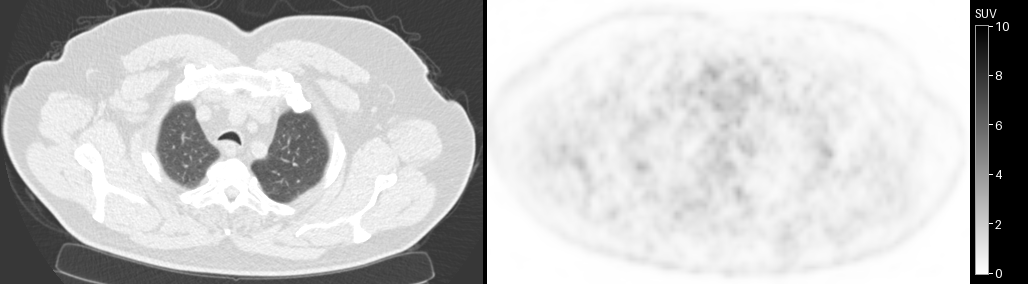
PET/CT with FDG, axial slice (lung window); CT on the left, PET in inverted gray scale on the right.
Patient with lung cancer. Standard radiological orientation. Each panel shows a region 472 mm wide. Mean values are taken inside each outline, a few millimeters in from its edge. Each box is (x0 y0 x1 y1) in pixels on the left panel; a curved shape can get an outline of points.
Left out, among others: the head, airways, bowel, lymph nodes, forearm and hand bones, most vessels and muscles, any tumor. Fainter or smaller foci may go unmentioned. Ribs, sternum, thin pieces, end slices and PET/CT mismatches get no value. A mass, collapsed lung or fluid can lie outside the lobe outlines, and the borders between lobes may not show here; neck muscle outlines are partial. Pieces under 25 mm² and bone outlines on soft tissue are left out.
Level of the thoracic inlet.
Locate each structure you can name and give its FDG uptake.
On this slice:
- Left upper lobe: (251 110 328 203); SUVmean 0.6
- Right upper lobe: (157 102 219 187); SUVmean 0.8
- Left deep back muscles: (234 208 267 236); SUVmean 0.9
- Right deep back muscles: (191 204 223 233); SUVmean 1.1
- Left scapula: outline 389,174 396,176 395,182 377,194 373,205 360,219 361,227 369,234 365,240 354,240 349,221 343,224 341,221 324,230 312,227 300,232 310,224 328,224 355,214 369,202 377,177; SUVmean 0.9
- Right scapula: outline 84,144 91,144 98,151 107,180 142,202 111,192 104,198 103,219 94,218 96,200 92,174 75,157 76,150; SUVmean 1.6
- Sternum: (213 67 274 95)
- Vertebrae (parts of two levels): (212 159 248 176) and outline 218,183 230,183 222,188 229,205 240,193 234,184 239,183 247,185 248,193 259,200 267,212 257,212 243,203 229,209 220,201 195,206 195,200 213,191; SUVmean 1.4
- Right ribs: (174 69 199 101) and (143 154 160 181) and outline 210,177 215,182 212,188 188,203 182,200 181,196 184,193 204,186
- Left ribs: outline 286,74 291,77 292,82 299,85 303,99 310,103 308,109 300,111 298,104 289,96 292,95 292,90 291,85 284,79 and (326 139 344 186) and outline 251,179 255,180 257,188 268,199 291,208 293,212 278,213 269,209 251,191 249,187